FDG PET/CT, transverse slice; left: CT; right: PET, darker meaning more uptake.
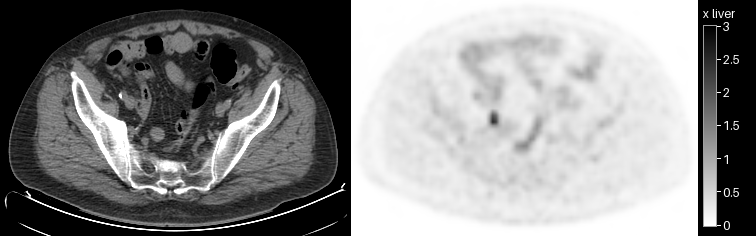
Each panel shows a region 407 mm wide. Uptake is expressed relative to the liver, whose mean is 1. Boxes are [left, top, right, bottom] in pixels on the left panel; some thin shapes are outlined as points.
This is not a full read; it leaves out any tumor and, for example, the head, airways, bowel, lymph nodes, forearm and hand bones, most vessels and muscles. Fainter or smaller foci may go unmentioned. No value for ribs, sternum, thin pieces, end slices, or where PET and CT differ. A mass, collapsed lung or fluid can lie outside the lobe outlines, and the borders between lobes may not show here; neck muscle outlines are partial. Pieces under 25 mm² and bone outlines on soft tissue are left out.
The slice passes through the pelvis.
The left iliac artery is at [224, 99, 230, 107]. The right iliac artery is at [119, 92, 126, 98]. Left iliac vein: [215, 103, 226, 116]. Right iliac vein at [124, 97, 134, 108]. Left paraspinal muscles at [185, 192, 198, 200]. The right paraspinal muscles are at [140, 190, 160, 199]. The left gluteus maximus is at [211, 163, 305, 202], about 0.3 x liver. The right gluteus maximus is at outline 40,150 117,181 130,194 131,200 120,202 59,179 40,163, about 0.3 x liver. The left gluteus medius is at [241, 90, 312, 170], about 0.3 x liver. Right gluteus medius, [38, 82, 101, 164], about 0.3 x liver. Left gluteus minimus, outline 289,83 297,86 299,91 288,114 270,134 254,141 254,137 276,114 281,104 282,89, about 0.3 x liver. The right gluteus minimus is at outline 59,76 64,77 67,82 71,102 91,133 91,142 80,134 65,112 57,89, about 0.4 x liver. The left iliopsoas muscle is at outline 272,70 277,72 277,76 258,105 243,118 232,120 229,116 232,104 246,91 252,92 260,80, about 0.3 x liver. Right iliopsoas muscle, outline 76,65 86,69 115,100 116,112 113,115 104,113 94,102 75,72, about 0.3 x liver. The left iliac bone is at outline 277,80 279,94 272,119 250,140 226,175 217,181 214,175 214,156 225,131 231,123 253,113, about 0.5 x liver. The right iliac bone is at outline 72,72 83,83 93,103 121,123 120,134 127,167 126,173 120,176 107,161 93,133 76,109, about 0.6 x liver. Sacrum outline 121,126 125,127 128,143 137,152 139,167 149,176 153,176 156,165 164,161 181,163 184,166 181,171 185,175 198,172 213,154 219,140 213,156 214,181 206,190 192,187 181,193 174,191 174,185 166,185 164,193 150,187 135,188 128,179 128,160: about 0.5 x liver.
There is increased uptake outside the named organs at [141, 116, 145, 122] (up to 2.4 x liver).